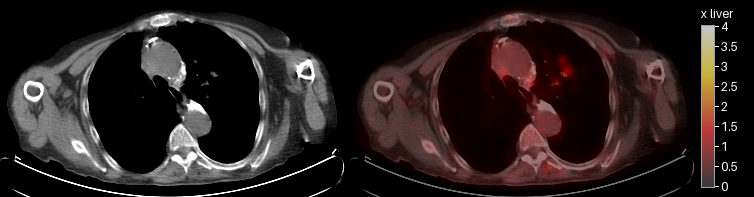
PET/CT with FDG, axial view; left: CT; right: fused PET/CT.
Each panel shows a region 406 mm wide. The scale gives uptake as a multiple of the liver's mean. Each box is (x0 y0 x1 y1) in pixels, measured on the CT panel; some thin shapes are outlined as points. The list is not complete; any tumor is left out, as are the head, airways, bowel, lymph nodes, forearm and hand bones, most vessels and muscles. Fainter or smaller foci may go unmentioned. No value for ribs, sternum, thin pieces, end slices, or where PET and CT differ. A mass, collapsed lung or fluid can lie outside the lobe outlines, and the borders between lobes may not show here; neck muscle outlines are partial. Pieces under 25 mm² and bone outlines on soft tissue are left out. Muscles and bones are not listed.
Chest.
[{"structure": "left lower lobe", "location": "(198 95 258 163)", "uptake": "mean uptake 0.1 times the liver's"}, {"structure": "right lower lobe", "location": "outline 177,115 177,122 165,138 164,154 154,168 137,172 123,167 115,159 158,132", "uptake": "mean uptake 0.1 times the liver's"}, {"structure": "left upper lobe", "location": "(159 23 258 110)", "uptake": "mean uptake 0.2 times the liver's"}, {"structure": "right upper lobe", "location": "(88 33 176 158)", "uptake": "mean uptake 0.1 times the liver's"}, {"structure": "aorta", "location": "(150 45 177 76) and (184 111 210 136)", "uptake": "mean uptake 0.7 times the liver's"}]
Focal uptake in the left lung field, in or next to the left upper lobe, at (215 68 219 73): peak uptake 1.6 times the liver's mean.